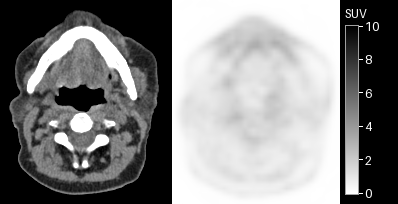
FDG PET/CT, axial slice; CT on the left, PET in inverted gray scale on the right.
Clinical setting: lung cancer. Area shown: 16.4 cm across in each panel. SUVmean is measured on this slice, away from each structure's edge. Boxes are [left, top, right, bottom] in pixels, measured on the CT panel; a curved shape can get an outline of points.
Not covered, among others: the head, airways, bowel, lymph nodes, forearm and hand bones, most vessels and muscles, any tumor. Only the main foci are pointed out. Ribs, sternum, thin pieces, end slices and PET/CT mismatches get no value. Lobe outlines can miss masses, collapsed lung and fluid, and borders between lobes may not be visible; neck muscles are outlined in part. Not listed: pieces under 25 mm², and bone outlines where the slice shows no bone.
Level of the upper cervical spine.
Structures:
- Cervical vertebra: [70, 114, 92, 131] and [104, 120, 114, 126] and [50, 121, 57, 126] and [56, 134, 74, 151] and [87, 135, 108, 151] and [82, 160, 88, 168] and [73, 161, 77, 168]; mean SUV 1.6
There is a focus of increased uptake at the level of the upper neck, over 4 cm in front of the spine, near the midline (SUV up to 3.2 here), at [76, 40, 88, 48]. There is a focus of increased uptake at the level of the upper neck, over 4 cm in front of the spine (SUV up to 3.1 here), at [100, 41, 107, 44].